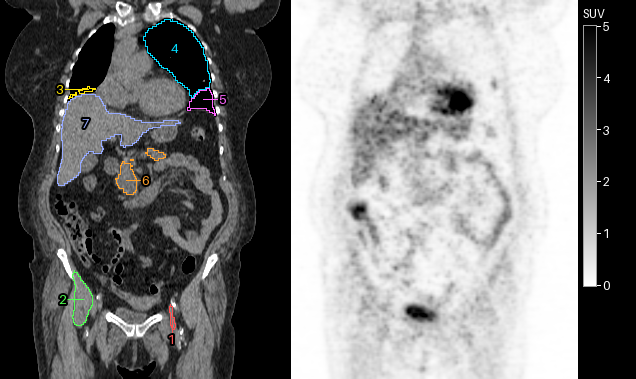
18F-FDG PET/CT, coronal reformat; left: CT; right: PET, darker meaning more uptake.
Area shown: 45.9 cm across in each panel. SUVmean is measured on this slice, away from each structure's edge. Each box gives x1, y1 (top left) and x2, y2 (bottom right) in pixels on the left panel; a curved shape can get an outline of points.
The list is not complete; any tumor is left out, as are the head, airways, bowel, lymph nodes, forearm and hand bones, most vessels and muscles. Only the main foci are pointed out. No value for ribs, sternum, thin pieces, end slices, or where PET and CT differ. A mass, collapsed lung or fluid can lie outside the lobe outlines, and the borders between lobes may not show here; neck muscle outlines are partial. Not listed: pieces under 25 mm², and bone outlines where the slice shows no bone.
The plane lies in the middle of the trunk.
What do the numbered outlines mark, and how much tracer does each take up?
1: left external iliac or femoral vein
2: right iliopsoas, SUVmean about 1.2
3: right lower lobe
4: left upper lobe, SUVmean about 0.4
5: left lower lobe, SUVmean about 0.3
6: pancreas, SUVmean about 1.5
7: liver, SUVmean about 2.3
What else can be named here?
Urinary bladder: x1=115 y1=308 x2=145 y2=324; peak over SUV 5, where the scale ends
Gallbladder: x1=81 y1=154 x2=97 y2=173; SUVmean about 1.2
Right middle lobe: x1=69 y1=73 x2=104 y2=93
Right upper lobe: x1=71 y1=24 x2=113 y2=80; SUVmean about 0.4
Stomach: x1=151 y1=126 x2=176 y2=143; SUVmean about 2.0
Myocardium: outline 151,77 170,77 181,84 186,92 185,106 171,115 150,115 142,112 135,96 153,111 171,111 178,106 181,100 180,92 172,83 158,82 152,85 145,83; SUVmean about 2.3
Right atrium: x1=98 y1=69 x2=132 y2=108; SUVmean about 1.6
Left ventricle: x1=135 y1=83 x2=180 y2=110; SUVmean about 4.4
Aorta: x1=112 y1=38 x2=139 y2=89; SUVmean about 1.6
Left external iliac or femoral artery: x1=171 y1=298 x2=175 y2=309
Left femoral artery: x1=179 y1=326 x2=182 y2=333
Right external iliac or femoral artery: x1=96 y1=295 x2=99 y2=299
Right external iliac or femoral vein: x1=96 y1=300 x2=101 y2=310
Portal and splenic vein: x1=124 y1=158 x2=134 y2=164 and x1=110 y1=137 x2=115 y2=142
Pulmonary artery: x1=133 y1=53 x2=150 y2=72; SUVmean about 1.5
Right gluteus medius: x1=45 y1=287 x2=48 y2=297
Left gluteus minimus: x1=209 y1=270 x2=214 y2=275
Right gluteus minimus: x1=59 y1=265 x2=64 y2=290
Left iliopsoas: x1=180 y1=263 x2=205 y2=325; SUVmean about 1.1
Left pubic bone: x1=136 y1=313 x2=161 y2=337; SUVmean about 1.1
Left ilium: x1=202 y1=253 x2=216 y2=279; SUVmean about 1.3
Right pubic bone: outline 107,311 116,315 128,325 132,325 132,335 126,335 119,325 107,320; SUVmean about 1.5
Right ilium: outline 60,248 66,253 66,262 72,274 72,279 69,277 67,270 57,254 57,251; SUVmean about 1.7
Left clavicle: x1=149 y1=4 x2=160 y2=16; SUVmean about 1.2
Right clavicle: x1=116 y1=2 x2=130 y2=16; SUVmean about 1.2
Sternum: x1=124 y1=19 x2=127 y2=23 and x1=146 y1=13 x2=149 y2=18
Right ribs: x1=103 y1=17 x2=111 y2=23 and x1=89 y1=30 x2=95 y2=37 and x1=76 y1=49 x2=80 y2=55 and x1=70 y1=64 x2=73 y2=68 and x1=67 y1=81 x2=68 y2=87 and x1=64 y1=96 x2=66 y2=102 and x1=60 y1=111 x2=63 y2=115 and x1=56 y1=126 x2=59 y2=132 and x1=56 y1=146 x2=58 y2=151
Left ribs: x1=170 y1=13 x2=179 y2=20 and x1=187 y1=24 x2=194 y2=31 and x1=202 y1=43 x2=205 y2=50 and x1=208 y1=58 x2=210 y2=63 and x1=210 y1=73 x2=213 y2=82 and x1=212 y1=90 x2=216 y2=97 and x1=215 y1=107 x2=219 y2=113 and x1=219 y1=124 x2=221 y2=130 and x1=220 y1=146 x2=221 y2=155
Increased uptake in or close to the urinary bladder lies at x1=115 y1=308 x2=137 y2=316; peak over SUV 5, where the scale ends.
There is also increased uptake at x1=62 y1=206 x2=72 y2=217 (peak over SUV 5, where the scale ends), outside the named organs.